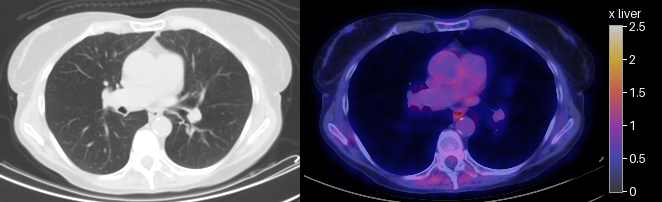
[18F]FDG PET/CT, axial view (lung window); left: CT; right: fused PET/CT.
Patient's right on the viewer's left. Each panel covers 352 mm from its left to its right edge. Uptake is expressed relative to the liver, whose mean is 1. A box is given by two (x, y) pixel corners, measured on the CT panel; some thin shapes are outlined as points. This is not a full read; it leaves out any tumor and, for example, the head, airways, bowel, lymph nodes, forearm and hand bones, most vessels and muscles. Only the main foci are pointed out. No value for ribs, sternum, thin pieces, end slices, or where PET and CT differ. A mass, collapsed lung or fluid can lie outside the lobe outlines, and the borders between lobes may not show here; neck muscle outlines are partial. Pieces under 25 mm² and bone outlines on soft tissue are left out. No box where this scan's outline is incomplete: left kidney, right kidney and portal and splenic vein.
Thoracic level.
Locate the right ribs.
At (42, 64)-(51, 79) and (39, 96)-(43, 115) and (50, 134)-(70, 165) and outline (132, 153) (134, 163) (123, 175) (117, 178) (100, 178) (105, 175) (119, 172) (129, 162).
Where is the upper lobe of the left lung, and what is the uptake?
At (156, 28)-(252, 109); about 0.2 x liver.
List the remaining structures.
Pulmonary artery: (115, 54)-(182, 105) and (191, 110)-(200, 120); about 0.8 x liver
Right scapula: (24, 123)-(42, 143)
Left paraspinal muscles: (154, 174)-(184, 186)
Left scapula: (248, 119)-(268, 142)
Lower lobe of the right lung: (46, 108)-(147, 175); about 0.2 x liver
Vertebrae (parts of two levels): outline (142, 132) (153, 135) (158, 146) (158, 161) (169, 170) (171, 176) (159, 168) (151, 169) (154, 159) (149, 154) (143, 155) (139, 160) (145, 171) (134, 168) (137, 159) (133, 143) (136, 135) and (144, 173)-(152, 187)
Left ribs: (206, 31)-(227, 46) and (243, 62)-(253, 74) and (253, 87)-(257, 102) and (240, 118)-(250, 141) and outline (161, 150) (172, 163) (181, 168) (199, 170) (219, 164) (205, 173) (180, 174) (160, 159)
Upper lobe of the right lung: (44, 31)-(154, 117); about 0.2 x liver
Sternum: (129, 20)-(165, 30)
Lower lobe of the left lung: (163, 96)-(252, 168); about 0.2 x liver
Aorta: (125, 50)-(155, 81) and (151, 117)-(170, 136); about 0.8 x liver
Right paraspinal muscles: (122, 174)-(146, 188); about 0.9 x liver